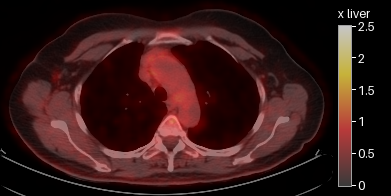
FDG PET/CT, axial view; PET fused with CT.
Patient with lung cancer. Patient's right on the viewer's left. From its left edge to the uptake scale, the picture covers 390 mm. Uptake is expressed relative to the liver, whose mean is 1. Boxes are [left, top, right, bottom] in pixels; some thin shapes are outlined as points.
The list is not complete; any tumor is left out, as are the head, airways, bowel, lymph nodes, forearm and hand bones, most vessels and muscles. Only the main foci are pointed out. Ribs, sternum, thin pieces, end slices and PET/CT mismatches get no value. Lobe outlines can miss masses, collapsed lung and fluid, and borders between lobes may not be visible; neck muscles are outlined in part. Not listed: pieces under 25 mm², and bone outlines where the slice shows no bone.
Thoracic level.
[{"structure": "left lower lobe", "location": "[188, 121, 245, 148]", "uptake": "mean uptake 0.3 times the liver's"}, {"structure": "left upper lobe", "location": "[174, 42, 257, 132]", "uptake": "mean uptake 0.2 times the liver's"}, {"structure": "right upper lobe", "location": "[80, 43, 165, 151]", "uptake": "mean uptake 0.2 times the liver's"}, {"structure": "aorta", "location": "[152, 56, 200, 127]", "uptake": "mean uptake 0.7 times the liver's"}, {"structure": "left deep back muscles", "location": "[175, 153, 200, 168]", "uptake": "mean uptake 0.4 times the liver's"}, {"structure": "right deep back muscles", "location": "[142, 154, 166, 168]", "uptake": "mean uptake 0.4 times the liver's"}, {"structure": "left scapula", "location": "outline 282,116 288,119 279,123 275,127 271,137 251,153 251,160 233,162 235,158 245,156 258,144 263,142 271,134 277,119"}, {"structure": "right scapula", "location": "outline 53,119 63,120 72,141 96,161 104,163 109,170 97,169 93,161 74,146 62,129 51,124"}, {"structure": "sternum", "location": "[150, 33, 188, 45]"}, {"structure": "vertebrae (parts of two levels)", "location": "[158, 116, 183, 135] and [142, 140, 166, 158] and [174, 141, 184, 150] and [164, 149, 180, 170] and [185, 149, 197, 157]", "uptake": "mean uptake 0.8 times the liver's"}, {"structure": "right ribs", "location": "[105, 40, 126, 57] and [75, 85, 81, 102] and [76, 114, 86, 133] and outline 156,134 158,138 155,143 138,156 111,156 103,150 134,151 149,143"}, {"structure": "left ribs", "location": "[209, 38, 235, 60] and [257, 81, 264, 101] and [253, 114, 262, 132] and outline 184,135 192,143 207,149 221,150 236,146 238,149 229,155 202,154 185,143"}]